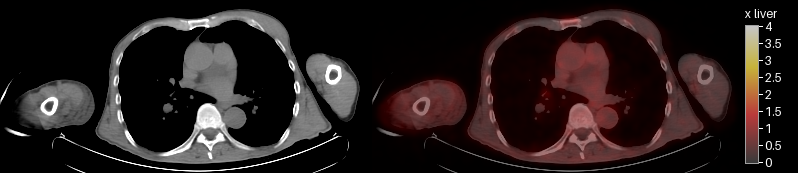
18F-FDG PET/CT, axial slice; CT on the left, PET fused with CT on the right.
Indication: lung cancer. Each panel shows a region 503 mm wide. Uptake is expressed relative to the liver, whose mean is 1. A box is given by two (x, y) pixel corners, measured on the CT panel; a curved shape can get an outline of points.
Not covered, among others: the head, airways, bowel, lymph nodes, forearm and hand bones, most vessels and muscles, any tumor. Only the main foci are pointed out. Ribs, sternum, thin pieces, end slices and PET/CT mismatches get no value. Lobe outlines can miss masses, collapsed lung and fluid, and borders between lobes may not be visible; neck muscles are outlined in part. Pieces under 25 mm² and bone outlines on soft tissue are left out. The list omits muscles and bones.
Chest.
The lower lobe of the left lung is at (229, 71)-(294, 145), about 0.2 x liver. Lower lobe of the right lung (121, 89)-(214, 150): about 0.2 x liver. The middle lobe of the right lung is at (119, 52)-(182, 95), about 0.2 x liver. Upper lobe of the left lung (200, 21)-(290, 89): about 0.2 x liver. Upper lobe of the right lung, (123, 26)-(203, 62), about 0.1 x liver. Left atrium at (203, 78)-(229, 95). Aorta (185, 44)-(211, 69) and (224, 107)-(245, 129): about 0.6 x liver. The pulmonary artery is at (213, 43)-(234, 65), about 0.7 x liver.